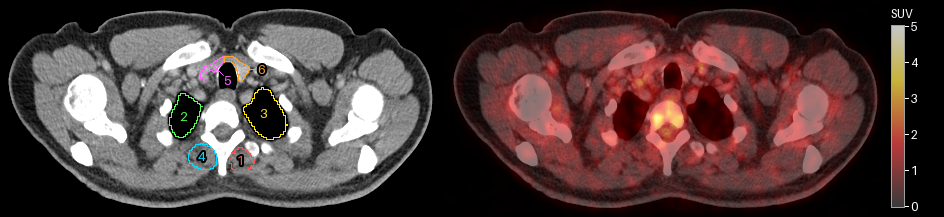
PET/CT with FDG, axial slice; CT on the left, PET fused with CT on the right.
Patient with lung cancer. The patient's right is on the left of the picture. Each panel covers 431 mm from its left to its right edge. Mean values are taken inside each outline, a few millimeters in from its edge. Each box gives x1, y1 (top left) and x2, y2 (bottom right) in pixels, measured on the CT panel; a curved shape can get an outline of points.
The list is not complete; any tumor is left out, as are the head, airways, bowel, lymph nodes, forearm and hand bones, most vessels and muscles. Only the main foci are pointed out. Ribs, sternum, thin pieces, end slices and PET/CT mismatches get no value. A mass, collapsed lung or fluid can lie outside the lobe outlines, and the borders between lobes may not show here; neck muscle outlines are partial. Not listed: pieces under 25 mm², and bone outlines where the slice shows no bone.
Lower neck and top of the chest.
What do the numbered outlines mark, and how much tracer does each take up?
1: left deep back muscles, SUVmean 1.0
2: right upper lobe, SUVmean 0.7
3: left upper lobe, SUVmean 0.6
4: right deep back muscles, SUVmean 1.1
5: right thyroid lobe
6: left thyroid lobe
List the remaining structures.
Left clavicle: x1=248 y1=42 x2=293 y2=74; SUVmean 1.3
Right clavicle: x1=163 y1=41 x2=210 y2=71; SUVmean 1.1
Left humerus: x1=351 y1=85 x2=383 y2=120; SUVmean 0.7
Right humerus: x1=64 y1=74 x2=106 y2=122; SUVmean 0.6
Left scapula: x1=329 y1=110 x2=378 y2=172; SUVmean 1.1
Right scapula: x1=82 y1=111 x2=125 y2=141 and x1=70 y1=142 x2=92 y2=165; SUVmean 1.1
Vertebrae (parts of two levels): x1=206 y1=103 x2=237 y2=129 and outline 241,132 243,139 228,153 223,164 225,173 221,174 218,171 220,161 217,152 210,143 201,139 201,135 210,133 218,143 227,143 232,135 236,137 and x1=246 y1=143 x2=257 y2=154; SUVmean 2.6
Right ribs: x1=160 y1=100 x2=171 y2=114 and x1=158 y1=132 x2=171 y2=145
Left ribs: x1=280 y1=95 x2=291 y2=109 and x1=288 y1=127 x2=300 y2=142 and x1=260 y1=144 x2=271 y2=151